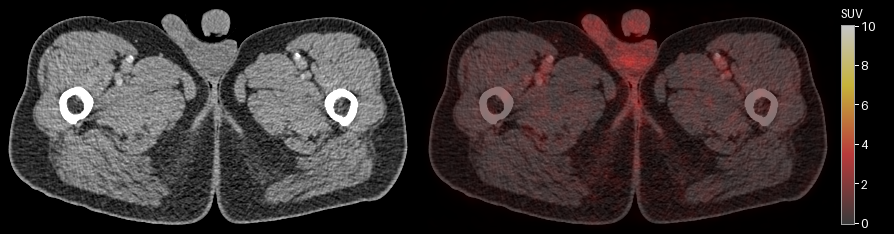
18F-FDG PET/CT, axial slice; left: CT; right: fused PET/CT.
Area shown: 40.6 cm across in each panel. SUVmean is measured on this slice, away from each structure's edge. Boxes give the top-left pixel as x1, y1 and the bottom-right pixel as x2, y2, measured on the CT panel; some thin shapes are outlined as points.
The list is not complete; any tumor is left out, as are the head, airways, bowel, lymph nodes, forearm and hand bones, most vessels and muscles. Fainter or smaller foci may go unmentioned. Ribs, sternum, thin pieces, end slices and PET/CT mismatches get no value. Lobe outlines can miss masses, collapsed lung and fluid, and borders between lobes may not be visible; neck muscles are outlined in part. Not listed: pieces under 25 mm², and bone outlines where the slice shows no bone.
Upper thighs.
Anatomy and uptake:
Left gluteus maximus: x1=294 y1=135 x2=367 y2=190; mean SUV 0.4
Right gluteus maximus: x1=55 y1=137 x2=156 y2=201; mean SUV 0.5
Left femur: x1=325 y1=88 x2=357 y2=125; mean SUV 0.8
Right femur: x1=59 y1=86 x2=92 y2=123; mean SUV 0.7